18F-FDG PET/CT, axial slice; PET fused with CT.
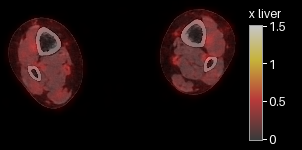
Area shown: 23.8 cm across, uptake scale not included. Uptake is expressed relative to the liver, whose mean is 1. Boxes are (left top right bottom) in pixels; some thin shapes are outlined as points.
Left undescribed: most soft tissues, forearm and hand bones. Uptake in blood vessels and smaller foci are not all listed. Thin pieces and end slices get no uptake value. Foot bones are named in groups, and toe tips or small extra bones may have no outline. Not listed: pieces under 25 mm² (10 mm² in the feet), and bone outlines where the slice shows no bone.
Lower legs.
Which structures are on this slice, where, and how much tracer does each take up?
Outlined structures:
Left fibula: (204 56 217 72)
Right fibula: (27 65 40 81)
Left tibia: (181 19 206 47); mean uptake 0.1 times the liver's
Right tibia: (36 27 60 55); mean uptake 0.1 times the liver's